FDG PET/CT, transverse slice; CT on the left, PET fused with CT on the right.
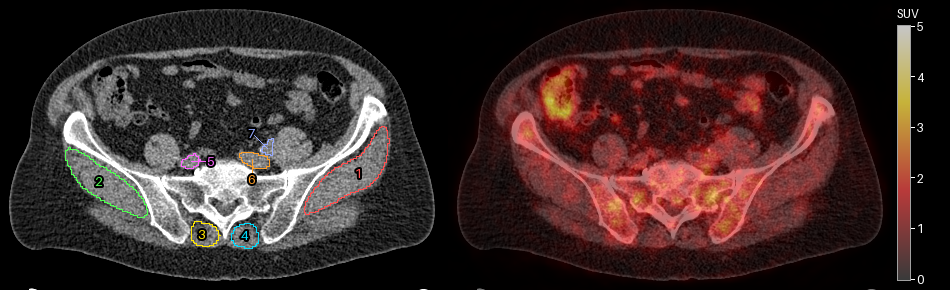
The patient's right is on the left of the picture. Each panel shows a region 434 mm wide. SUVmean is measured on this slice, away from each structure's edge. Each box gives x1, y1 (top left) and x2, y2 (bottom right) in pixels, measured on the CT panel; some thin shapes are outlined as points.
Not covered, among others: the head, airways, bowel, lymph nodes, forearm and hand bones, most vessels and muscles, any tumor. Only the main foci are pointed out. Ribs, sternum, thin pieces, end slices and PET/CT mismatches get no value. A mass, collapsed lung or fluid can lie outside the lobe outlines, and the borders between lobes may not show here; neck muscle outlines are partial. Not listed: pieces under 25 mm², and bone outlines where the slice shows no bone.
Pelvic level.
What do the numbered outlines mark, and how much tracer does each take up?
1: left gluteus medius, SUVmean 1.0
2: right gluteus medius, SUVmean 0.9
3: right deep back muscles, SUVmean 0.9
4: left deep back muscles, SUVmean 0.8
5: right iliac vein
6: left iliac vein, SUVmean 1.6
7: left iliac artery
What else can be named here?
Left gluteus maximus: x1=288 y1=201 x2=360 y2=245; SUVmean 0.8
Right gluteus maximus: outline 90,204 99,204 144,224 158,235 160,242 145,242 100,222 88,212; SUVmean 0.7
Left iliopsoas: x1=273 y1=110 x2=358 y2=165; SUVmean 1.0
Right iliopsoas: x1=117 y1=135 x2=178 y2=172; SUVmean 1.0
Left ilium: outline 367,95 375,96 383,104 386,114 373,123 358,148 339,158 313,181 292,228 275,242 265,242 261,230 271,217 276,199 287,188 288,170 318,166 344,149 358,128; SUVmean 1.9
Right ilium: outline 76,110 83,110 90,135 108,155 128,169 160,178 164,191 173,199 181,219 189,227 183,242 173,242 151,223 145,198 132,178 65,140 65,123; SUVmean 1.8
Sacrum: x1=162 y1=163 x2=286 y2=237; SUVmean 1.8